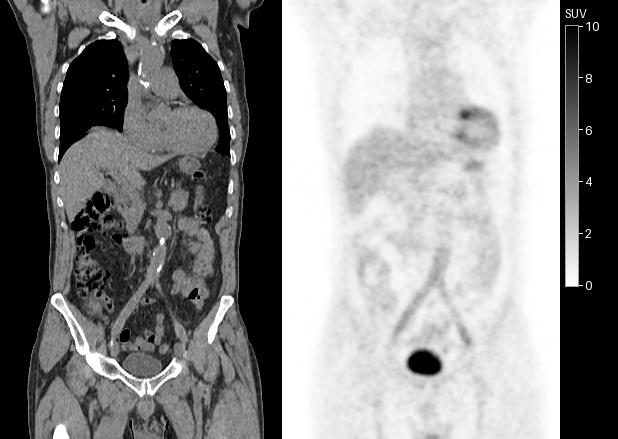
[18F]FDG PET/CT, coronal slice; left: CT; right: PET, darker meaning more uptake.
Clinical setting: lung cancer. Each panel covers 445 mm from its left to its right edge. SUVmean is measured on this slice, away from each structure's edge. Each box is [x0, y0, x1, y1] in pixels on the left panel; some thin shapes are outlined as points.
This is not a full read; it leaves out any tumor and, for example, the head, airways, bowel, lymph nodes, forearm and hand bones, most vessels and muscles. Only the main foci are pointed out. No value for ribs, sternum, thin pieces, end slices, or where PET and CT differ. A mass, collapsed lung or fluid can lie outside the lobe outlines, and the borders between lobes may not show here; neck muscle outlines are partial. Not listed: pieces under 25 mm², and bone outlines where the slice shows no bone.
The plane lies in the middle of the trunk.
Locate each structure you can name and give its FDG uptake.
Bladder, [123, 353, 161, 374], peak above the display maximum of SUV 10. Liver, [59, 128, 170, 220], mean SUV 2.6. The lower lobe of the right lung is at [59, 114, 115, 158], mean SUV 0.4, well below the liver. The middle lobe of the right lung is at [59, 94, 126, 130], mean SUV 0.5, well below the liver. Upper lobe of the left lung [171, 39, 229, 155]: mean SUV 0.5, well below the liver. The upper lobe of the right lung is at [60, 39, 128, 100], mean SUV 0.4, well below the liver. Pancreas [123, 199, 143, 232] and [170, 188, 187, 211]: mean SUV 1.8, below the liver. The stomach with its contents is at [179, 156, 199, 173], mean SUV 3.3, above the liver. The heart muscle is at outline 187,105 200,107 211,113 216,122 217,138 204,153 180,153 171,149 163,140 162,129 174,141 187,148 201,148 210,142 212,138 212,122 204,113 173,112 177,107 186,107, mean SUV 3.1, above the liver. Right atrium [123, 105, 161, 149]: mean SUV 1.9, below the liver. Left ventricle [162, 113, 211, 147]: mean SUV 3.1, above the liver. Right ventricle at [151, 139, 170, 151]. The aorta is at [148, 216, 170, 277] and [139, 45, 162, 78] and [148, 105, 164, 119], mean SUV 1.9, below the liver. The left iliac artery is at [176, 325, 187, 344], mean SUV 3.7, above the liver. Left external iliac or femoral artery at [183, 349, 186, 355]. The right iliac artery is at outline 148,278 150,278 150,280 148,281 145,290 138,299 134,299 132,296 139,288 141,283. The right external iliac artery is at [109, 336, 114, 346]. Left external iliac or femoral vein [174, 341, 184, 357]: mean SUV 1.5, below the liver. The right external iliac or femoral vein is at [110, 341, 118, 355], mean SUV 1.2, below the liver. Portal or splenic vein, outline 107,169 119,171 137,193 140,200 132,200 115,178 107,172 and [167, 201, 171, 205], mean SUV 1.5, below the liver. Pulmonary artery [151, 69, 178, 97]: mean SUV 1.9, below the liver. Right gluteus medius, [40, 321, 56, 357], mean SUV 0.9. Left gluteus minimus at [224, 310, 230, 318] and [222, 330, 225, 337]. Right gluteus minimus, [55, 310, 68, 355], mean SUV 1.0. Left iliopsoas muscle [188, 302, 218, 380]: mean SUV 1.0. The right iliopsoas muscle is at outline 69,306 75,308 88,321 100,328 104,341 103,352 99,354 91,350 87,338 and [69, 375, 86, 395], mean SUV 1.1. The left pubis is at outline 173,358 179,366 178,372 175,376 167,378 156,388 152,395 149,395 146,379 164,370, mean SUV 1.7. Left iliac bone, outline 224,295 231,296 232,301 216,326 211,342 208,342 207,332 218,314 219,302, mean SUV 1.5. The right iliac bone, acetabulum and pubis are at outline 55,293 59,293 62,296 68,310 72,313 84,336 89,354 98,353 105,358 112,358 122,370 132,377 142,379 142,395 139,395 119,378 109,378 93,369 87,361 87,355 78,352 64,315 51,303 52,295, mean SUV 1.6. The left clavicle is at [155, 9, 180, 35], mean SUV 1.5. Right clavicle outline 102,11 107,11 121,23 133,28 133,37 128,37 125,31 114,25 106,25 101,22 99,17: mean SUV 1.1. The right femur is at [53, 424, 68, 438], mean SUV 0.8. The right humerus is at [41, 0, 48, 10]. Right ribs at [98, 32, 115, 38] and [78, 45, 84, 53] and [62, 64, 68, 72] and [57, 83, 62, 93] and [55, 107, 58, 115] and [55, 128, 59, 138] and [54, 148, 58, 160] and [55, 173, 58, 183] and [57, 197, 62, 205]. The left ribs are at [173, 32, 189, 38] and [202, 43, 206, 50] and [217, 62, 223, 70] and [224, 81, 228, 91] and [227, 107, 231, 117] and [230, 128, 234, 140] and [230, 150, 235, 164] and [228, 180, 232, 192] and [226, 206, 231, 215].